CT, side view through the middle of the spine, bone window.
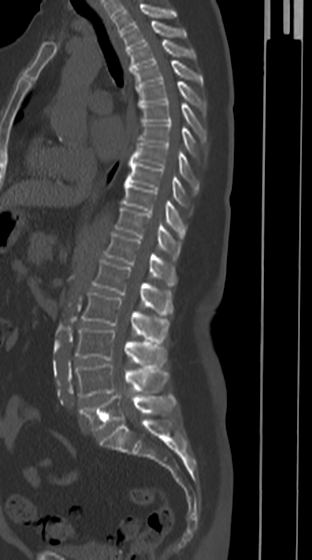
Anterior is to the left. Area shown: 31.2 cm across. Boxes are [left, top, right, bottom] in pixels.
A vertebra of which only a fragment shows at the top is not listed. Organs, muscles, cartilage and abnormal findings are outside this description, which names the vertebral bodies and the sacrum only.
C7: [105, 0, 120, 13] (only partly shown). T1 at [115, 12, 131, 28]. The T2 vertebra is at [122, 28, 143, 46]. The T3 vertebra is at [133, 46, 152, 62]. T4 at [137, 65, 159, 81]. T5: [144, 83, 165, 102]. T6: [144, 103, 167, 121]. T7: [144, 124, 168, 142]. T8 at [138, 145, 166, 165]. T9 at [134, 164, 161, 186]. The T10 vertebra is at [125, 186, 155, 210]. T11: [118, 209, 148, 236]. The T12 vertebra is at [107, 236, 138, 263]. The L1 vertebra is at [96, 262, 129, 293]. The L2 vertebra is at [86, 293, 119, 323]. L3 at [77, 329, 114, 358]. The L4 vertebra is at [78, 365, 113, 396]. The L5 vertebra is at [85, 399, 122, 428]. Sacrum and coccyx at [100, 419, 196, 550].